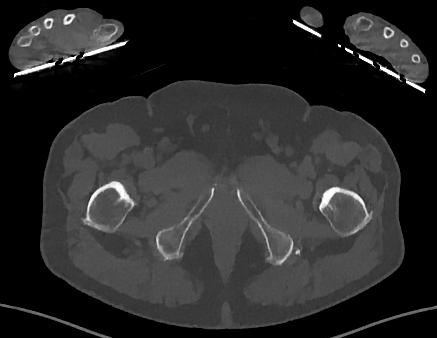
CT, axial slice, bone window.
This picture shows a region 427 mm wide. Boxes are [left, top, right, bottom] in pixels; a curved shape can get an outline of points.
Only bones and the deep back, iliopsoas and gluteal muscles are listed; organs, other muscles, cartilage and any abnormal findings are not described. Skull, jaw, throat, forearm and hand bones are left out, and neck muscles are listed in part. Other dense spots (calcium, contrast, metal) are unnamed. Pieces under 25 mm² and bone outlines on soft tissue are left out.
Pelvis.
[{"structure": "left ischium and pubis", "location": "outline 233,182 243,188 271,228 290,236 298,253 291,253 281,265 268,261 267,243 245,213"}, {"structure": "right ischiopubic ramus and ischium", "location": "outline 215,183 214,193 203,212 184,234 180,258 164,261 156,248 156,234 180,223 199,197"}, {"structure": "left femur", "location": "[319, 186, 372, 236]"}, {"structure": "right femur", "location": "[82, 180, 135, 232]"}, {"structure": "left gluteus maximus", "location": "[249, 237, 377, 304]"}, {"structure": "right gluteus maximus", "location": "[72, 232, 197, 302]"}, {"structure": "left iliopsoas muscle", "location": "[318, 177, 334, 190]"}, {"structure": "right iliopsoas muscle", "location": "[117, 172, 126, 182]"}]